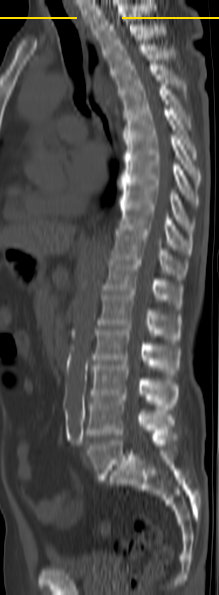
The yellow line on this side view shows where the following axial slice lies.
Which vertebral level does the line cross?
Level: T1.
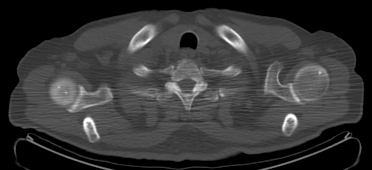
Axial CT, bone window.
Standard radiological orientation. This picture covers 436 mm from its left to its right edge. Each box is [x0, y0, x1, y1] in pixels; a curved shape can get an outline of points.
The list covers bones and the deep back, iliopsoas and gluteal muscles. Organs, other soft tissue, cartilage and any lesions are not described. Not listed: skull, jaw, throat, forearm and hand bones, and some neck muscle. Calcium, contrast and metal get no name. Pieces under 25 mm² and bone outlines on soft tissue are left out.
Labeled structures:
- T1: [165, 64, 206, 109]
- Part of T2: [205, 91, 217, 100] and [157, 91, 170, 100]
- Left rib 1: [200, 66, 240, 76]
- Left rib 2: [218, 88, 235, 95]
- Right rib 1: [134, 66, 173, 77]
- Right rib 2: [132, 88, 167, 96]
- Left clavicle: [216, 25, 247, 53]
- Right clavicle: [127, 25, 157, 53]
- Left humerus: [292, 63, 328, 104]
- Right humerus: [49, 76, 81, 108]
- Left scapula: [263, 69, 300, 103] and [282, 112, 299, 134]
- Right scapula: outline 103,86 110,88 112,97 90,111 99,135 98,139 91,141 82,128 86,112 69,111 66,108 79,99 81,87 93,92
- Left paraspinal muscles: [192, 98, 214, 123]
- Right paraspinal muscles: [160, 97, 181, 121]